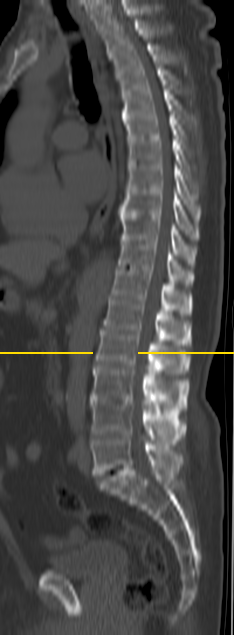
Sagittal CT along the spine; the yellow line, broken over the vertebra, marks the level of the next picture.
Level: L2.
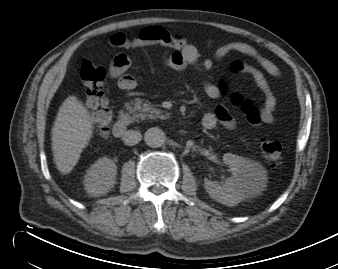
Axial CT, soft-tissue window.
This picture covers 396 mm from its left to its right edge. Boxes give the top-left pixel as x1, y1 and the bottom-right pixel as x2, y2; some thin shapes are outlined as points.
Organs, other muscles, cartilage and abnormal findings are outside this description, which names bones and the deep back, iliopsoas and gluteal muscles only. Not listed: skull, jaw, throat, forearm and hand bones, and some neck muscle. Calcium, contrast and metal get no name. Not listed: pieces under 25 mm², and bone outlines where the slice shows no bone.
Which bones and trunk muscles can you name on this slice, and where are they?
The L2 vertebra is at x1=136 y1=152 x2=192 y2=228. Left 11th rib at x1=269 y1=193 x2=287 y2=211. Left 12th rib: x1=232 y1=217 x2=247 y2=222. The right 11th rib is at x1=40 y1=152 x2=48 y2=178. Right 12th rib at x1=70 y1=199 x2=82 y2=207. Left deep back muscles: x1=164 y1=205 x2=221 y2=240. The right deep back muscles are at x1=92 y1=205 x2=154 y2=234. The left psoas is at x1=181 y1=166 x2=195 y2=193. The right psoas is at x1=120 y1=162 x2=134 y2=190.